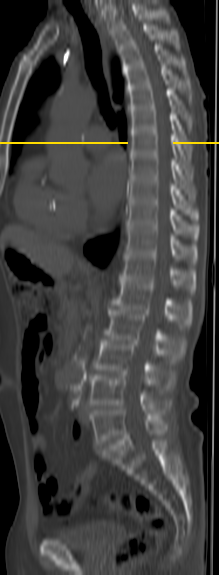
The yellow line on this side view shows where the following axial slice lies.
Level: T7.
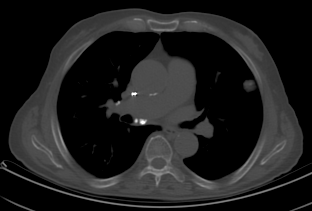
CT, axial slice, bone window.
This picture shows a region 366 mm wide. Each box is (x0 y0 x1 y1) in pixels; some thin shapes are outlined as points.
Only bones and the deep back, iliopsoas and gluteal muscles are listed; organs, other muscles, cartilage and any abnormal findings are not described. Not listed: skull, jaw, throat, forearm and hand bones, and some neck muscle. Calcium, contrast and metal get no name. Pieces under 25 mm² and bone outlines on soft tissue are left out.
[{"structure": "part of T6", "location": "(155 175 160 185)"}, {"structure": "T7", "location": "(135 136 184 181)"}, {"structure": "left rib 5", "location": "(236 48 260 84)"}, {"structure": "left rib 6", "location": "outline 261,144 257,157 247,171 236,181 229,183 234,174 246,163 256,147"}, {"structure": "left rib 7", "location": "(192 174 210 187)"}, {"structure": "right rib 5", "location": "(64 42 89 70)"}, {"structure": "right rib 6", "location": "outline 52,122 57,125 62,142 69,156 69,164 57,146 52,131"}, {"structure": "right rib 7", "location": "(94 175 119 187)"}, {"structure": "sternum", "location": "(146 19 178 31)"}, {"structure": "left scapula", "location": "(260 140 285 164)"}, {"structure": "right scapula", "location": "(31 136 61 167)"}, {"structure": "left paraspinal muscles", "location": "(161 176 188 191)"}, {"structure": "right paraspinal muscles", "location": "(126 176 153 189)"}]